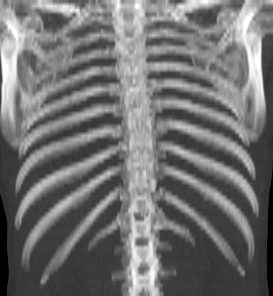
CT, coronal projection of the back half of the rib cage (maximum intensity).
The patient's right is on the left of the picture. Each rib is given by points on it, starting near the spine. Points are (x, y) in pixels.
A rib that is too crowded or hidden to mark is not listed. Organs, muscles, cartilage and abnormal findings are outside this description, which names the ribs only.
Right rib 1: (98, 8) (78, 16)
Right rib 2: (99, 18) (79, 27) (59, 34)
Right rib 3: (101, 36) (80, 41)
Right rib 4: (101, 52) (81, 58)
Right rib 5: (103, 70) (82, 76) (62, 84)
Right rib 6: (104, 89) (84, 94) (64, 102)
Right rib 7: (107, 107) (86, 114) (66, 122)
Right rib 8: (109, 131) (88, 135) (68, 145)
Right rib 9: (110, 151) (89, 164) (69, 174)
Right rib 10: (110, 172) (89, 188) (69, 202)
Right rib 11: (110, 197) (90, 219) (70, 243)
Right rib 12: (111, 227) (91, 245)
Left rib 1: (156, 7) (177, 11)
Left rib 2: (157, 17) (178, 24) (200, 29)
Left rib 3: (158, 33) (180, 37) (201, 39)
Left rib 4: (160, 47) (181, 49)
Left rib 5: (161, 66) (182, 68) (203, 76)
Left rib 6: (162, 85) (183, 86) (205, 93)
Left rib 7: (164, 101) (185, 106) (207, 113)
Left rib 8: (167, 124) (188, 129) (209, 137)
Left rib 9: (168, 147) (189, 156) (210, 166)
Left rib 10: (168, 170) (189, 180) (210, 192)
Left rib 11: (169, 197) (190, 212) (211, 231)
Left rib 12: (169, 224) (190, 238)